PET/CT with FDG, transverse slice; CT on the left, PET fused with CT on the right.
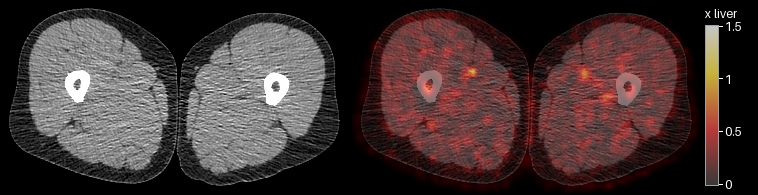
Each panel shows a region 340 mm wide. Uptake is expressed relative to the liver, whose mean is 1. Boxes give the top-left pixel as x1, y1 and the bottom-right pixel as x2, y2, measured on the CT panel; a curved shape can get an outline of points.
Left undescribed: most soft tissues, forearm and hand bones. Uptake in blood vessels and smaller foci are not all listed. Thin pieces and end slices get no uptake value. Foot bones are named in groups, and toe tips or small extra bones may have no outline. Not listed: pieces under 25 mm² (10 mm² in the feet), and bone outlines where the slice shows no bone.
Thighs.
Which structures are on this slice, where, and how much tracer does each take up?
On this slice:
- Left femur: x1=264 y1=72 x2=289 y2=105; mean uptake 0.2 times the liver's
- Right femur: x1=65 y1=70 x2=90 y2=102; mean uptake 0.3 times the liver's